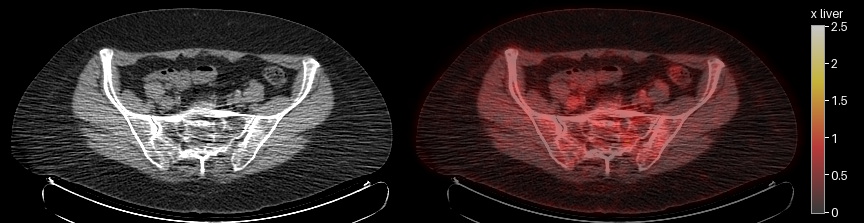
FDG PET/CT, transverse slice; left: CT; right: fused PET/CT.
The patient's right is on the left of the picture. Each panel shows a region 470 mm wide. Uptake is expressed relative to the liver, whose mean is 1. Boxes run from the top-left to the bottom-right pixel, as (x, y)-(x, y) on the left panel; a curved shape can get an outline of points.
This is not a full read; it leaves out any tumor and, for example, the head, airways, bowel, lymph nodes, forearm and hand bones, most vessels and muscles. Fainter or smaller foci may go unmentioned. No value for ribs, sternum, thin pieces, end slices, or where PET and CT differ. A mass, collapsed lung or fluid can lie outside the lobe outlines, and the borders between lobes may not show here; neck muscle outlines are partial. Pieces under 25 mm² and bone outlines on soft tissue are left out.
Pelvic level.
Right iliac artery at (165, 84)-(171, 90). Left iliac vein at (234, 96)-(244, 105). Right iliac vein: (160, 97)-(172, 108). Left deep back muscles, (208, 159)-(229, 177), mean uptake 0.3 times the liver's. Right deep back muscles, (171, 162)-(197, 179), mean uptake 0.3 times the liver's. The left gluteus maximus is at (249, 138)-(305, 171), mean uptake 0.3 times the liver's. Right gluteus maximus outline (84, 128) (105, 134) (133, 148) (162, 176) (143, 172) (97, 151) (85, 140) (82, 133): mean uptake 0.3 times the liver's. The left gluteus medius is at outline (321, 77) (327, 81) (331, 95) (330, 106) (324, 117) (317, 124) (282, 142) (265, 146) (282, 121) (312, 95), mean uptake 0.3 times the liver's. Right gluteus medius (73, 73)-(133, 142): mean uptake 0.4 times the liver's. Right gluteus minimus: (95, 63)-(107, 101). Left iliopsoas outline (300, 72) (303, 80) (299, 94) (289, 104) (271, 113) (258, 112) (243, 96) (244, 90) (251, 83) (262, 87) (262, 105) (273, 97) (286, 96) (292, 90): mean uptake 0.3 times the liver's. The right iliopsoas is at (112, 75)-(165, 112), mean uptake 0.5 times the liver's. Left ilium outline (306, 58) (311, 58) (318, 64) (310, 89) (278, 121) (254, 157) (242, 168) (234, 170) (232, 155) (244, 141) (253, 117) (275, 115) (298, 97) (304, 82) (303, 61): mean uptake 0.6 times the liver's. Right ilium, outline (104, 49) (112, 52) (111, 84) (119, 101) (133, 113) (152, 117) (156, 128) (155, 142) (163, 159) (162, 168) (146, 157) (125, 117) (105, 92) (103, 64) (99, 54), mean uptake 0.6 times the liver's. Sacrum (153, 107)-(252, 173): mean uptake 0.6 times the liver's.